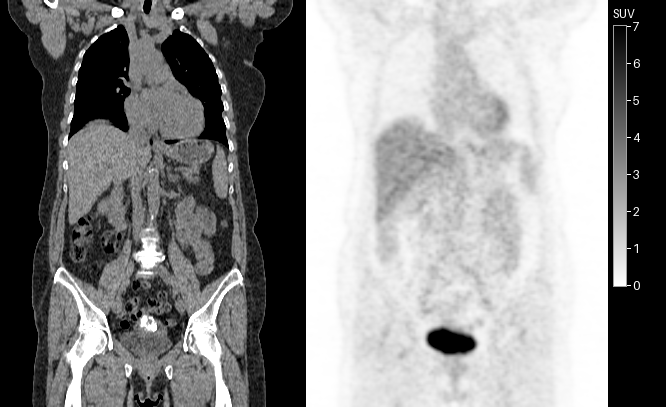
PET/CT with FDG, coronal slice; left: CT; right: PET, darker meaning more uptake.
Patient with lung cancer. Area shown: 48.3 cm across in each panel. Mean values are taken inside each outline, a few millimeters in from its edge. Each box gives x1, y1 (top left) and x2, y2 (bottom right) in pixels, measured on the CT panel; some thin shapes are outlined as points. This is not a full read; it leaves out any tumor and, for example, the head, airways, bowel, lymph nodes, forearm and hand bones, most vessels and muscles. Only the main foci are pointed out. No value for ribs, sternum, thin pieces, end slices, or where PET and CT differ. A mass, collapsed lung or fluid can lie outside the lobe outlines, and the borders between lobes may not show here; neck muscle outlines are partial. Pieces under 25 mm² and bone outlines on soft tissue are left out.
The plane lies in the middle of the trunk.
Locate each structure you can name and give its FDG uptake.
Left adrenal gland: x1=166 y1=167 x2=177 y2=183. Urinary bladder, x1=120 y1=330 x2=170 y2=355, peak above SUV 7, the top of the scale. The right kidney is at x1=98 y1=199 x2=108 y2=213. The liver is at x1=68 y1=120 x2=149 y2=224, SUVmean 2.6. Left lower lobe at x1=199 y1=129 x2=228 y2=145 and x1=166 y1=141 x2=175 y2=142. Right lower lobe x1=68 y1=101 x2=126 y2=138: SUVmean 0.6, well below the liver. The right middle lobe is at x1=74 y1=83 x2=129 y2=112, SUVmean 0.5, well below the liver. The left upper lobe is at x1=161 y1=32 x2=225 y2=128, SUVmean 0.5, well below the liver. Right upper lobe, x1=77 y1=26 x2=128 y2=85, SUVmean 0.4, well below the liver. Pancreas x1=180 y1=167 x2=198 y2=181: SUVmean 1.2, below the liver. Spleen x1=212 y1=146 x2=226 y2=198: SUVmean 1.6, below the liver. Stomach x1=163 y1=141 x2=212 y2=164: SUVmean 1.8, below the liver. Left thyroid lobe at x1=151 y1=8 x2=158 y2=27. Right thyroid lobe at x1=138 y1=6 x2=150 y2=27. Myocardium outline 177,94 192,96 200,101 202,107 203,127 200,134 191,138 168,138 161,134 160,124 171,133 190,133 196,128 196,105 187,98 175,97: SUVmean 1.8, below the liver. The left atrium is at x1=143 y1=88 x2=172 y2=119, SUVmean 1.7, below the liver. Right atrium x1=124 y1=94 x2=154 y2=130: SUVmean 1.8, below the liver. The left ventricle is at x1=161 y1=98 x2=196 y2=132, SUVmean 2.1, below the liver. The aorta is at x1=147 y1=167 x2=160 y2=218 and x1=141 y1=49 x2=162 y2=74, SUVmean 1.8, below the liver. Left iliac artery: x1=171 y1=274 x2=177 y2=292. Right iliac artery at x1=117 y1=278 x2=128 y2=295. Left iliac vein x1=153 y1=263 x2=170 y2=282 and x1=176 y1=298 x2=183 y2=312: SUVmean 1.7, below the liver. Right iliac vein x1=112 y1=296 x2=120 y2=312 and x1=124 y1=259 x2=133 y2=278: SUVmean 1.7, below the liver. Inferior vena cava, x1=128 y1=159 x2=143 y2=241 and x1=129 y1=126 x2=149 y2=149, SUVmean 1.8, below the liver. The portal and splenic vein is at x1=175 y1=167 x2=181 y2=170. Pulmonary artery x1=147 y1=66 x2=168 y2=82: SUVmean 1.6, below the liver. The left gluteus medius is at x1=230 y1=285 x2=244 y2=338, SUVmean 0.8. Right gluteus medius, x1=48 y1=285 x2=63 y2=348, SUVmean 0.8. Left gluteus minimus, x1=218 y1=293 x2=230 y2=340, SUVmean 0.8. The right gluteus minimus is at x1=63 y1=289 x2=78 y2=338, SUVmean 0.7. The left iliopsoas is at outline 170,242 173,242 189,264 195,276 197,288 201,293 213,279 223,274 225,276 209,299 193,312 188,312 176,284 169,260 and x1=211 y1=366 x2=214 y2=370, SUVmean 0.9. Right iliopsoas outline 126,242 129,244 129,252 123,275 110,305 106,310 100,310 82,292 75,278 97,287 100,284 101,274 105,266 117,258 120,249: SUVmean 0.8. Left ilium and acetabulum, outline 232,268 237,268 240,272 242,284 232,286 223,294 214,317 214,331 198,329 187,339 187,348 183,350 184,334 191,315 210,299, SUVmean 1.1. The left inferior pubic (ischiopubic) ramus is at x1=164 y1=366 x2=171 y2=378. The right ilium and acetabulum are at outline 59,266 63,266 81,292 96,308 104,313 111,339 110,350 107,341 105,342 105,339 99,333 96,331 81,331 79,329 81,315 75,296 64,284 53,280, SUVmean 1.0. Right inferior pubic (ischiopubic) ramus at x1=125 y1=364 x2=130 y2=376. Left clavicle at x1=172 y1=8 x2=182 y2=20. Right clavicle at x1=112 y1=8 x2=122 y2=18. Left femur outline 199,328 206,328 214,332 220,345 220,372 231,406 215,406 216,379 213,364 201,353 194,353 189,346 191,330 198,330: SUVmean 0.9. Right femur x1=64 y1=328 x2=105 y2=406: SUVmean 1.0. The right humerus is at x1=43 y1=0 x2=57 y2=8. Vertebrae (parts of two levels) at x1=136 y1=236 x2=160 y2=254 and x1=137 y1=257 x2=163 y2=267 and x1=144 y1=272 x2=151 y2=273. Right ribs: x1=105 y1=24 x2=116 y2=31 and x1=91 y1=36 x2=97 y2=42 and x1=79 y1=51 x2=85 y2=57 and x1=75 y1=64 x2=80 y2=70 and x1=72 y1=79 x2=76 y2=85 and x1=70 y1=94 x2=74 y2=102 and x1=68 y1=113 x2=72 y2=123 and x1=63 y1=135 x2=67 y2=145 and x1=63 y1=161 x2=67 y2=168 and x1=63 y1=184 x2=66 y2=190. The left ribs are at x1=180 y1=26 x2=189 y2=33 and x1=196 y1=39 x2=202 y2=46 and x1=208 y1=54 x2=214 y2=61 and x1=215 y1=69 x2=221 y2=78 and x1=221 y1=84 x2=225 y2=93 and x1=223 y1=101 x2=226 y2=110 and x1=224 y1=118 x2=228 y2=128 and x1=227 y1=141 x2=232 y2=151 and x1=229 y1=163 x2=231 y2=172 and x1=229 y1=186 x2=232 y2=192.